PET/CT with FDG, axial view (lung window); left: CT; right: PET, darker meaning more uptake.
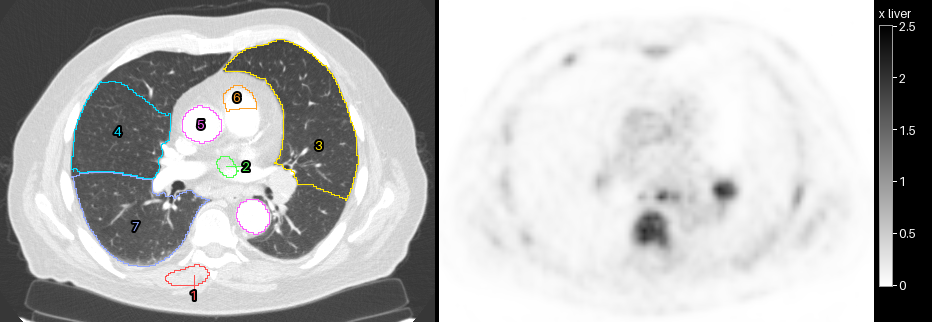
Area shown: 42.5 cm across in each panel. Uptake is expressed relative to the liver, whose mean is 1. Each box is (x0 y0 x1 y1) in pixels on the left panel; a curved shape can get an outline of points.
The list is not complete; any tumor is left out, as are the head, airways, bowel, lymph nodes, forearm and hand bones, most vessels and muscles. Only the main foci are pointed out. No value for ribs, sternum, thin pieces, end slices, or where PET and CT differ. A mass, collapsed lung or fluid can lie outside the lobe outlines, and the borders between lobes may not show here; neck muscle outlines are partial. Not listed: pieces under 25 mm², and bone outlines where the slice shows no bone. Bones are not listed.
Chest.
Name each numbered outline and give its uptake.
1: right deep back muscles, mean uptake 0.2 times the liver's
2: left atrium
3: left upper lobe, mean uptake 0.1 times the liver's
4: right middle lobe, mean uptake 0.1 times the liver's
5: aorta, mean uptake 0.4 times the liver's
6: right ventricular outflow tract at its junction with the pulmonary artery, mean uptake 0.3 times the liver's
7: right lower lobe, mean uptake 0.1 times the liver's
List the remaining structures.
Left lower lobe: (248 185 346 258); mean uptake 0.2 times the liver's
Right upper lobe: (102 50 230 114) and (71 169 78 175); mean uptake 0.1 times the liver's
Pulmonary artery: (226 109 258 131) and (162 162 199 181) and (280 178 295 198); mean uptake 0.5 times the liver's
Left deep back muscles: (220 264 267 283); mean uptake 0.2 times the liver's
There is a focus of increased uptake in the chest, near the midline (peak uptake 1.8 times the liver's mean), at (219 194 226 198).